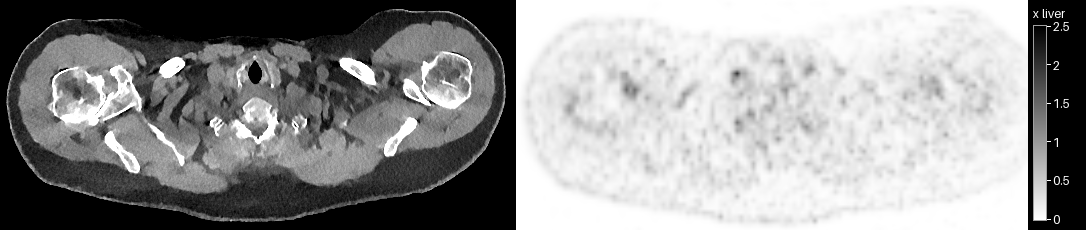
FDG PET/CT, transverse slice; CT on the left, PET in inverted gray scale on the right.
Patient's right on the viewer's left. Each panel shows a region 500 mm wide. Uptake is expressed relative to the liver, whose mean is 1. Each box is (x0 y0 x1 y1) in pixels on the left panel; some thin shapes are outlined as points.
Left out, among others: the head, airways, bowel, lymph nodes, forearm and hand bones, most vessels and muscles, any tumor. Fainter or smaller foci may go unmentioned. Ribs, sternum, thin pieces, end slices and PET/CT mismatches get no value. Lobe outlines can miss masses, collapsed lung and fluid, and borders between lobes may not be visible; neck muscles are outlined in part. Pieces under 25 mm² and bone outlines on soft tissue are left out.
Level of the thoracic inlet.
Structures:
Left thyroid lobe: (276 69 280 83)
Right thyroid lobe: (227 69 235 88)
Left deep back muscles: (263 136 299 164); mean uptake 0.2 times the liver's
Right deep back muscles: (217 139 251 164); mean uptake 0.3 times the liver's
Left clavicle: (336 56 374 81); mean uptake 0.1 times the liver's
Right clavicle: (161 55 186 77); mean uptake 0.1 times the liver's
Left humerus: (421 50 472 108); mean uptake 0.3 times the liver's
Right humerus: (50 67 105 123); mean uptake 0.3 times the liver's
Left scapula: (396 75 432 106) and outline 408,116 413,116 417,124 398,142 395,152 387,157 384,154 385,144 401,129; mean uptake 0.5 times the liver's
Right scapula: (86 66 140 124) and outline 110,127 114,128 115,138 119,143 139,162 139,172 130,172 121,156 104,140 and (149 127 182 166); mean uptake 0.4 times the liver's
Vertebrae (parts of two levels): (242 98 271 112) and (215 110 297 144); mean uptake 0.4 times the liver's
Right rib: (209 117 220 127)
Left rib: (294 117 306 124)